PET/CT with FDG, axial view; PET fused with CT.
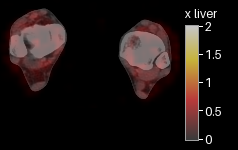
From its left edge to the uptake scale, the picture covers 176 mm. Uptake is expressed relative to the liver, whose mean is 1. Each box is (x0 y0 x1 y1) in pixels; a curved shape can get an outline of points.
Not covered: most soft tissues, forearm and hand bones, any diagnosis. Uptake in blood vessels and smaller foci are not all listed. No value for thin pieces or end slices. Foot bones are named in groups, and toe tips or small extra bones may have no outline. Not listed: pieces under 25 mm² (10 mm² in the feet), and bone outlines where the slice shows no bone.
The slice passes through the ankles or feet.
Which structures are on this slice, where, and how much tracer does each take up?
Left fibula: (155 51 169 68). Right fibula (10 34 27 56): about 0.2 x liver. Left tibia (120 31 164 69): about 0.1 x liver. Right tibia, (29 23 64 57) and (19 25 40 38), about 0.2 x liver. Right tarsal bones at (24 25 50 45).